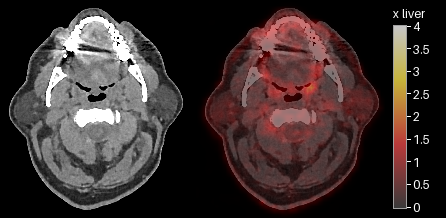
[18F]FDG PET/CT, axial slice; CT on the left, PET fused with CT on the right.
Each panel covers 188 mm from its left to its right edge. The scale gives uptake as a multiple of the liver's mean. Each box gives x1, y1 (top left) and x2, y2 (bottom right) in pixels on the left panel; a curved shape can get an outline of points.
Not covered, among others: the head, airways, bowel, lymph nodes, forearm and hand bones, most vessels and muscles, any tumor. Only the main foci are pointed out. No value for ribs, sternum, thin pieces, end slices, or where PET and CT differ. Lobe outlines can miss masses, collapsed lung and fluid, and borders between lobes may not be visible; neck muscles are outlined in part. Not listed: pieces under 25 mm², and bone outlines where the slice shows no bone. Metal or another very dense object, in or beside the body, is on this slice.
Level of the upper cervical spine.
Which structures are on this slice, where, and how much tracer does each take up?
[{"structure": "cervical vertebra", "location": "x1=73 y1=108 x2=118 y2=128", "uptake": "about 0.5 x liver"}]
Focal uptake at the level of the upper neck, left of the midline, in front of the spine, at x1=109 y1=82 x2=119 y2=93: up to 2.1 x liver.